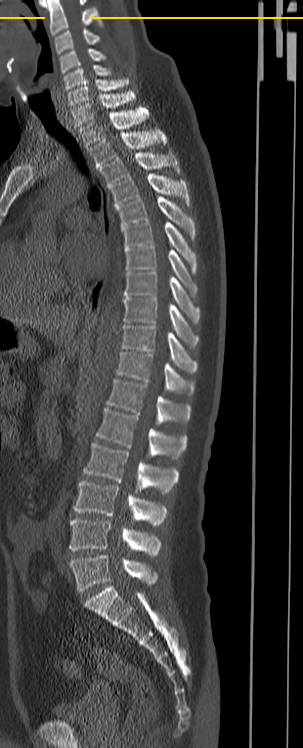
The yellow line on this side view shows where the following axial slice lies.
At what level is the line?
The slice is at C2.
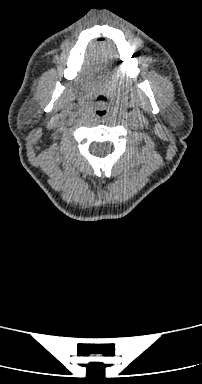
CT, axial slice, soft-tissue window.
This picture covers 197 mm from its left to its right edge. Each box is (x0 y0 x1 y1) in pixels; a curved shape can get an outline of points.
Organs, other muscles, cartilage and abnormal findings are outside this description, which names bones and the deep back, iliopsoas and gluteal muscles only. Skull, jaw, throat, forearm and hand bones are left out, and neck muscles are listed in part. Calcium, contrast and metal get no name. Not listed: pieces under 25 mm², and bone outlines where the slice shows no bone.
[{"structure": "C2 vertebra", "location": "(75 125 125 176)"}]